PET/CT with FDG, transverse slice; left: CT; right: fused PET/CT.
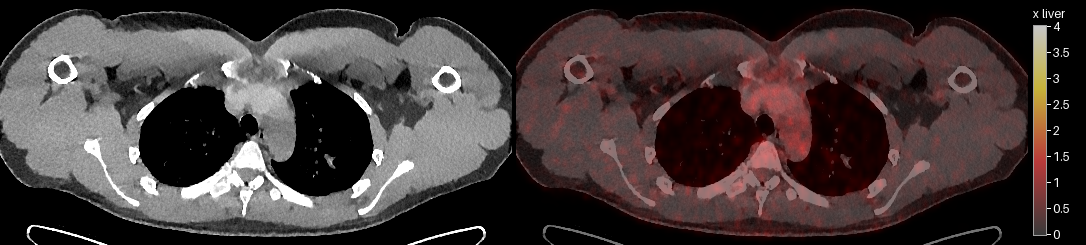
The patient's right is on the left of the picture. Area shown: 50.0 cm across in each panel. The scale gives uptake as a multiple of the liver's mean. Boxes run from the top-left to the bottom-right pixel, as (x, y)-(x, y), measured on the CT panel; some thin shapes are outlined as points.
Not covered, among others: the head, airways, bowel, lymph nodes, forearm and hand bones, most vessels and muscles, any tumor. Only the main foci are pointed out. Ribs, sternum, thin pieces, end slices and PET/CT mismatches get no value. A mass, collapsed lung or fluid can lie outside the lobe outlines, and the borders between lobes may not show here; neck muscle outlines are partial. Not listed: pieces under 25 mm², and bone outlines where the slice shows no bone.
Chest.
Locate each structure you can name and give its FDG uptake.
Anatomy and uptake:
Left lower lobe: outline (279, 175) (301, 185) (314, 186) (331, 193) (321, 196) (301, 193) (285, 184)
Left upper lobe: (273, 82)-(374, 191); mean uptake 0.3 times the liver's
Right upper lobe: (138, 85)-(244, 187); mean uptake 0.3 times the liver's
Aorta: (253, 88)-(295, 161); mean uptake 0.8 times the liver's
Left deep back muscles: (251, 192)-(285, 217); mean uptake 0.3 times the liver's
Right deep back muscles: (203, 190)-(240, 214); mean uptake 0.4 times the liver's
Left humerus: (433, 65)-(461, 91); mean uptake 0.3 times the liver's
Right humerus: (47, 54)-(76, 82); mean uptake 0.4 times the liver's
Left scapula: outline (405, 160) (412, 163) (412, 168) (406, 173) (394, 177) (381, 192) (374, 207) (361, 214) (359, 211) (375, 201) (385, 183)
Right scapula: outline (87, 141) (95, 141) (98, 144) (106, 172) (114, 186) (126, 197) (136, 201) (136, 205) (130, 204) (112, 187) (101, 164) (86, 152) (84, 144)
Sternum: (223, 57)-(288, 81)
Vertebrae (parts of two levels): (232, 143)-(264, 170) and (210, 171)-(243, 196) and (249, 175)-(263, 187) and (267, 188)-(280, 201) and (241, 192)-(251, 214); mean uptake 0.8 times the liver's
Right ribs: (186, 73)-(197, 85) and (137, 103)-(153, 119) and (129, 147)-(139, 163) and outline (227, 163) (231, 163) (230, 170) (205, 193) (185, 198) (175, 196) (186, 187) (213, 176) and (141, 177)-(156, 194)
Left ribs: (354, 93)-(370, 112) and (372, 149)-(382, 165) and outline (265, 169) (283, 186) (312, 200) (318, 206) (301, 205) (286, 198) (264, 174) and (352, 180)-(370, 197)